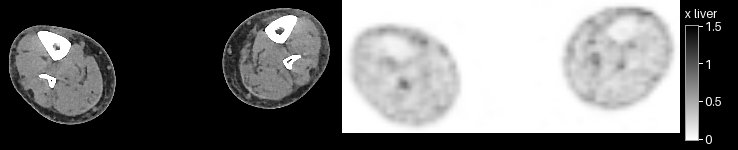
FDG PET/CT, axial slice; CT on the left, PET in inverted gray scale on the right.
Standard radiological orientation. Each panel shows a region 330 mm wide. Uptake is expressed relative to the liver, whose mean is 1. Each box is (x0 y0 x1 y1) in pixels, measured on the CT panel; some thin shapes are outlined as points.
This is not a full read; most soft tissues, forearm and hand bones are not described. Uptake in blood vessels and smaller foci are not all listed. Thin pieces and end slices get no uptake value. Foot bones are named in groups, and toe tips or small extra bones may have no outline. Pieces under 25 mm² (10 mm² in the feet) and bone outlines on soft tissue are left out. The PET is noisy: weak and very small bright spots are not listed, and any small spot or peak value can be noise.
The slice passes through the lower legs.
[{"structure": "left fibula", "location": "(284 55 300 69)"}, {"structure": "right fibula", "location": "(40 73 56 88)"}, {"structure": "left tibia", "location": "(266 15 297 43)", "uptake": "about 0.1 x liver"}, {"structure": "right tibia", "location": "(38 30 70 60)", "uptake": "about 0.1 x liver"}]